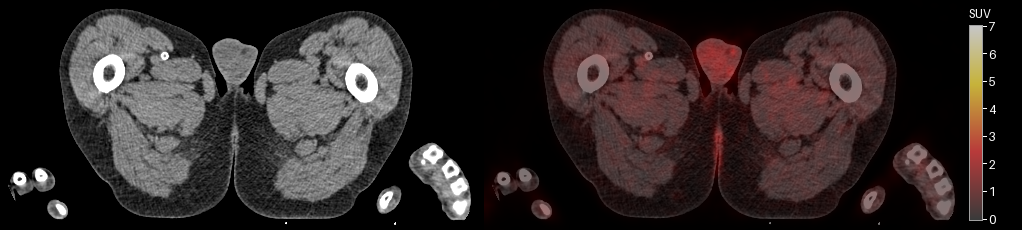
[18F]FDG PET/CT, transverse slice; CT on the left, PET fused with CT on the right.
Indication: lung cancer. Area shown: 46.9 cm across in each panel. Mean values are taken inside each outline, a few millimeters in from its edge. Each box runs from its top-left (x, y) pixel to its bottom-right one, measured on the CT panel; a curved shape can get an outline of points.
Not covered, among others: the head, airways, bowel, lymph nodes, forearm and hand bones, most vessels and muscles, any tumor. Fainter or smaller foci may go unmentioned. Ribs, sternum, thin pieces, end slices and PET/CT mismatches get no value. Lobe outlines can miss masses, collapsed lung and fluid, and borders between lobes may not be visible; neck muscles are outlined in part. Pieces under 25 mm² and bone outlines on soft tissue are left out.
Upper thighs.
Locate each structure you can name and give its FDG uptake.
Outlined structures:
- Left gluteus maximus: (281, 122) to (366, 194); SUVmean about 0.5
- Right gluteus maximus: (109, 112) to (185, 191); SUVmean about 0.4
- Left femur: (345, 62) to (377, 102); SUVmean about 0.4
- Right femur: (93, 53) to (124, 92); SUVmean about 0.5